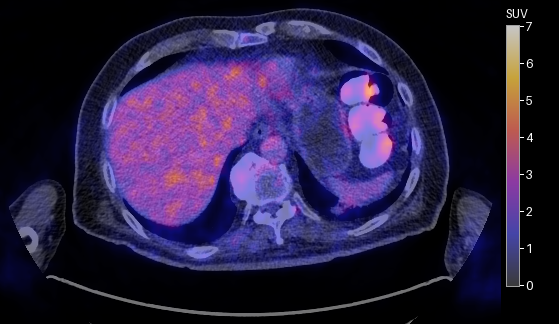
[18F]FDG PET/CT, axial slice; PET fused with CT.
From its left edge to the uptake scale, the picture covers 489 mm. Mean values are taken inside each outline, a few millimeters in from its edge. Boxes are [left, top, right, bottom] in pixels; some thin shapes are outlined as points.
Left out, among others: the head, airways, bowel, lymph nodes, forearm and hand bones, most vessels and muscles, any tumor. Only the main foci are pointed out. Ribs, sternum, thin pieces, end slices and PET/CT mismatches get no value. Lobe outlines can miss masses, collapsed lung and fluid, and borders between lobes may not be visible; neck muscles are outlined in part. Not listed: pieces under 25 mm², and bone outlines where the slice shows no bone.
Lower chest and upper abdomen.
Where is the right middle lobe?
Outline 169,56 176,58 153,75 125,90 126,85 138,72.
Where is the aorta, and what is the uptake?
At [260, 136, 287, 161]; SUVmean 2.2, below the liver.
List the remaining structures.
Right deep back muscles: [229, 226, 273, 250]; SUVmean 1.1
Right humerus: [19, 226, 38, 251]; SUVmean 0.5
Sternum: [237, 29, 263, 46]
Left lower lobe: outline 297,157 311,178 345,209 368,208 385,199 399,187 408,169 408,173 404,187 387,207 362,218 345,219 320,212 308,201 300,182; SUVmean 0.8, well below the liver
Right lower lobe: outline 235,149 236,155 228,169 228,198 236,210 227,230 221,235 202,242 178,241 152,232 135,218 132,211 146,222 165,228 191,225 214,199 226,160; SUVmean 0.8, well below the liver
Liver: [109, 65, 265, 225]; SUVmean 2.8
Left deep back muscles: [283, 220, 330, 239]; SUVmean 0.9
Inferior vena cava: [225, 134, 245, 147]
Vertebrae (parts of two levels): [235, 157, 261, 202] and [277, 200, 294, 215] and [254, 211, 268, 216] and [254, 213, 291, 244]
Stomach: [291, 88, 351, 175]; SUVmean 1.1, well below the liver
Spleen: [328, 172, 393, 204]; SUVmean 2.0, below the liver
Left ribs: [357, 43, 379, 62] and [399, 83, 411, 104] and [412, 128, 419, 153] and [406, 168, 419, 195] and [294, 195, 319, 219] and [348, 214, 388, 235]
Right ventricle: [262, 57, 290, 79]
Right ribs: [140, 54, 150, 68] and [103, 99, 116, 124] and [103, 162, 114, 190] and [121, 209, 145, 236] and [186, 246, 216, 258]
Left upper lobe: [328, 40, 378, 68]
Focal uptake in the lower chest or upper abdomen, left of the midline, at [366, 85, 371, 95]: peak SUV 4.8 in this picture.